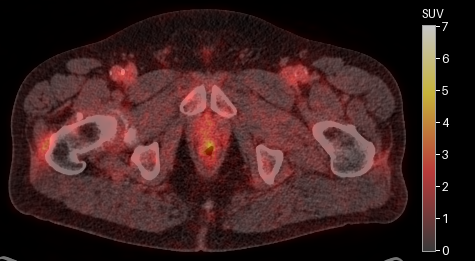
FDG PET/CT, transverse slice; PET fused with CT.
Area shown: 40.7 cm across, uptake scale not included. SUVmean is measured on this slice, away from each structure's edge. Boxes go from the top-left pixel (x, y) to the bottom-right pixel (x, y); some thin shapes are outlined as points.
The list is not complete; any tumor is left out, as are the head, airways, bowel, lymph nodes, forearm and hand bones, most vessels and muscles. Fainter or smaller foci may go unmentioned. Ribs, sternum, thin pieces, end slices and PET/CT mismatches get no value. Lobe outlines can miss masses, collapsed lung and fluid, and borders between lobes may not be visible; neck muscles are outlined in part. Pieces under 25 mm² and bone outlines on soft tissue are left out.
The slice passes through the pelvis.
[{"structure": "right femoral artery", "location": "(111, 66) to (122, 79)"}, {"structure": "right femoral vein", "location": "(128, 69) to (133, 77)"}, {"structure": "left gluteus maximus", "location": "(228, 176) to (384, 231)", "uptake": "SUVmean 0.6"}, {"structure": "right gluteus maximus", "location": "(39, 176) to (184, 229)", "uptake": "SUVmean 0.6"}, {"structure": "left iliopsoas", "location": "(310, 86) to (341, 115)", "uptake": "SUVmean 0.9"}, {"structure": "right iliopsoas", "location": "(77, 78) to (108, 106)", "uptake": "SUVmean 0.8"}, {"structure": "left ischium", "location": "(256, 144) to (282, 183)", "uptake": "SUVmean 1.3"}, {"structure": "left pubic bone", "location": "(211, 84) to (236, 119)", "uptake": "SUVmean 1.6"}, {"structure": "right ischium", "location": "(131, 141) to (159, 180)", "uptake": "SUVmean 1.3"}, {"structure": "right pubic bone", "location": "(180, 84) to (205, 115)", "uptake": "SUVmean 1.6"}, {"structure": "coccyx or lowest sacrum", "location": "(205, 203) to (212, 208)"}, {"structure": "left femur", "location": "(312, 120) to (374, 177)", "uptake": "SUVmean 0.6"}, {"structure": "right femur", "location": "(45, 109) to (129, 174)", "uptake": "SUVmean 0.8"}]